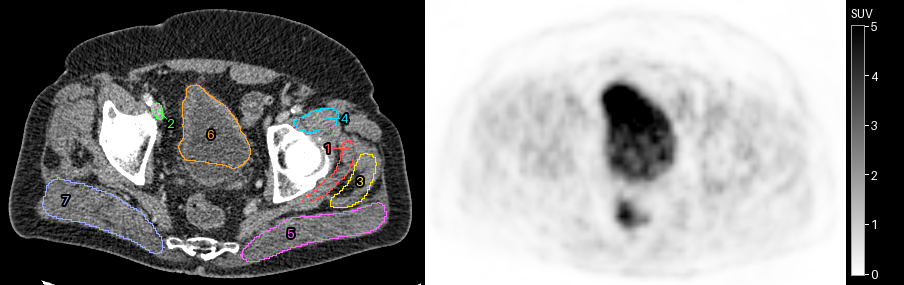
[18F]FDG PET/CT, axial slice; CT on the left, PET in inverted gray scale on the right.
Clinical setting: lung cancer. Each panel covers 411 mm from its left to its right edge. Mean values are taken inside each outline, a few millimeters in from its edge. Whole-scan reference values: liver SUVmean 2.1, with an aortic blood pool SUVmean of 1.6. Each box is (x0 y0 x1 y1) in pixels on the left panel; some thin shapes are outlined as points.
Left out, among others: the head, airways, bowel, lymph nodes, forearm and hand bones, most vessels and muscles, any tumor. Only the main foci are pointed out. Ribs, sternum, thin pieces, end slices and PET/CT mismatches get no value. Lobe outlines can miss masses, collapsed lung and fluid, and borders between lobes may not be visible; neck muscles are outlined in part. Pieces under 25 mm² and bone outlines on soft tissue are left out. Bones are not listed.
Pelvic level.
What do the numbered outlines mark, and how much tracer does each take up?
1: left gluteus minimus, mean SUV 0.7
2: right external iliac or femoral vein
3: left gluteus medius, mean SUV 0.7
4: left iliopsoas muscle, mean SUV 0.9
5: left gluteus maximus, mean SUV 0.5
6: bladder, peak above the display maximum of SUV 5
7: right gluteus maximus, mean SUV 0.4
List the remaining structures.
Left external iliac or femoral artery: (291 105 301 113)
Right external iliac or femoral artery: (142 93 152 104)
Left external iliac or femoral vein: (276 111 289 122)
Right gluteus medius: (48 108 82 176); mean SUV 0.8
Right gluteus minimus: outline 85,102 90,105 90,129 113,172 97,164 80,144 77,114; mean SUV 0.9
Right iliopsoas muscle: (100 82 145 115); mean SUV 0.9
Further areas of uptake in the abdomen or pelvis: (195 209 205 220); SUV up to 4.9 here.